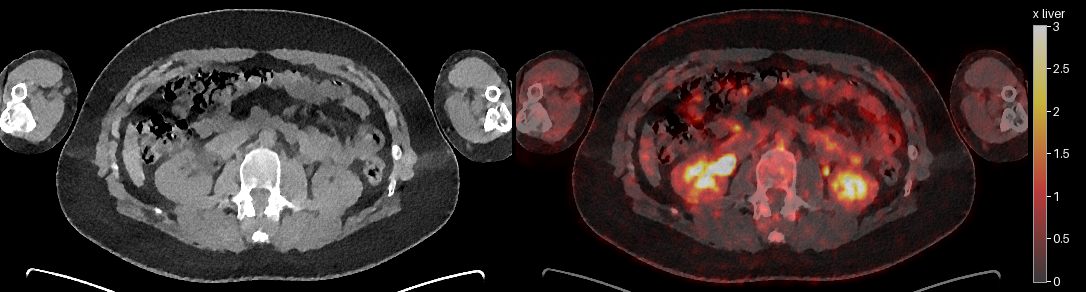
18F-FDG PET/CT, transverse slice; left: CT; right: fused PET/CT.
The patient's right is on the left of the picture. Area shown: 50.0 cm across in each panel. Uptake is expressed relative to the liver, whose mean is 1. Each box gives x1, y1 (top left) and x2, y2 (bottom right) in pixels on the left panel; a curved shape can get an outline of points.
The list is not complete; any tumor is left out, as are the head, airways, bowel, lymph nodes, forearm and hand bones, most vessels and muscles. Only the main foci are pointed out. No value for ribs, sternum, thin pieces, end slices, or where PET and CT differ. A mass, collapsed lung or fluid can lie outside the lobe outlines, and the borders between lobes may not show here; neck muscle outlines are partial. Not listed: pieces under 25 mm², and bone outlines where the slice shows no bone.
Abdominal level.
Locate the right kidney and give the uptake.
At x1=155 y1=149 x2=211 y2=200; mean uptake 1.6 times the liver's.
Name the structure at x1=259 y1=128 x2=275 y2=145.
Aorta, mean uptake 0.8 times the liver's.
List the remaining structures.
Right deep back muscles: x1=181 y1=212 x2=251 y2=249; mean uptake 0.2 times the liver's
Left ribs: x1=392 y1=146 x2=400 y2=158 and x1=389 y1=181 x2=394 y2=195
Left psoas: x1=284 y1=159 x2=305 y2=197; mean uptake 0.2 times the liver's
Left kidney: x1=313 y1=166 x2=363 y2=205; mean uptake 2.0 times the liver's
Inferior vena cava: x1=229 y1=134 x2=246 y2=151
Left deep back muscles: x1=269 y1=210 x2=336 y2=248; mean uptake 0.2 times the liver's
Liver: x1=123 y1=125 x2=143 y2=185
Right psoas: x1=215 y1=162 x2=236 y2=194; mean uptake 0.2 times the liver's
Vertebrae (parts of two levels): outline 258,149 269,149 277,154 280,161 278,193 300,206 300,210 282,206 276,219 269,202 272,192 258,185 249,189 251,200 243,216 238,217 238,207 234,203 224,202 241,190 239,169 242,160 and x1=247 y1=203 x2=254 y2=216 and x1=265 y1=206 x2=272 y2=214 and x1=252 y1=232 x2=266 y2=240; mean uptake 0.8 times the liver's
On PET there is increased uptake at x1=308 y1=168 x2=312 y2=174 and x1=323 y1=174 x2=349 y2=198, in or next to the left kidney (brightest of these: peak over 3 x liver, where the scale ends). On PET there is increased uptake at x1=169 y1=155 x2=219 y2=188, in or next to the right kidney (peak over 3 x liver, where the scale ends).